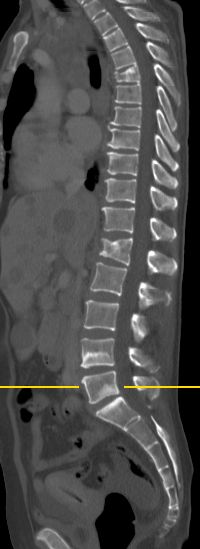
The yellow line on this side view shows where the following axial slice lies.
The line crosses the L5 vertebral body.
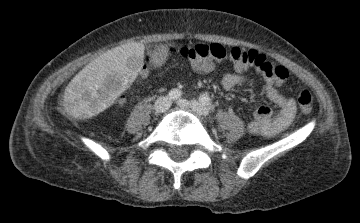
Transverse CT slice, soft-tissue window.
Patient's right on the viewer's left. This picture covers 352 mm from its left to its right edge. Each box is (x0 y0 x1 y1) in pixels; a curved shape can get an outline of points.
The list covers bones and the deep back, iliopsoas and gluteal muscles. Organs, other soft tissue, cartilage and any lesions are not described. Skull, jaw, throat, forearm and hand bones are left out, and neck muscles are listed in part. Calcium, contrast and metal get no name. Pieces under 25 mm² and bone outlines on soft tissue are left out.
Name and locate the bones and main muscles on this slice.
L5 vertebra: (139 111 221 150) and outline 160,153 164,153 174,164 185,164 194,154 207,166 180,173 179,186 174,187 174,174 151,161 152,157. The left ilium is at outline 311,122 314,122 313,130 300,143 269,158 250,178 237,175 246,154 276,144. Right ilium: (80 137 108 159). Left deep back muscles: (185 169 237 201). Right deep back muscles at (110 159 170 199). Left psoas: (216 111 243 141). Right psoas at (125 103 152 133).